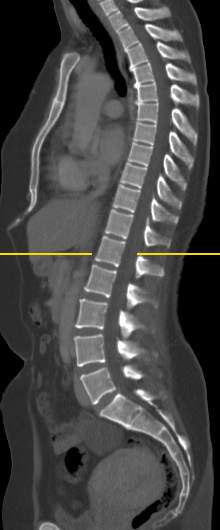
The yellow line on this side view shows where the following axial slice lies.
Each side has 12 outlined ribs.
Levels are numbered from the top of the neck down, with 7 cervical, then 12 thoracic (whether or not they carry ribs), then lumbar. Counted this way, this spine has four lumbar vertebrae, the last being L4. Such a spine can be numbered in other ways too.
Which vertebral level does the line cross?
The slice is at T12.
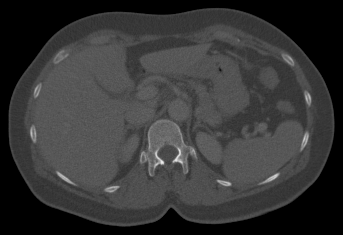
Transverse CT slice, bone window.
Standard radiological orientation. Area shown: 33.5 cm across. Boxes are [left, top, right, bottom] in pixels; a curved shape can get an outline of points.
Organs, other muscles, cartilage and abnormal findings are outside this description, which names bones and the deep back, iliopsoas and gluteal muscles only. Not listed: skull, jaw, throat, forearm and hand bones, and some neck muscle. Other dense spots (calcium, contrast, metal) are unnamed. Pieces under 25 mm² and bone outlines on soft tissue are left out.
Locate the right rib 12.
At [140, 152, 146, 162].
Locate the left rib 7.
At [281, 54, 292, 65].
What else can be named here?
Right rib 7: [53, 51, 68, 62]
Left rib 11: [216, 180, 231, 185]
Right rib 8: [33, 83, 40, 98]
Left rib 10: [258, 172, 279, 184]
Right rib 9: [30, 125, 35, 142]
Left rib 9: [301, 132, 308, 150]
Right rib 10: [56, 171, 75, 185]
Right paraspinal muscles: [112, 172, 165, 205]
Right rib 11: [104, 186, 119, 191]
Left rib 8: [304, 91, 311, 105]
Left paraspinal muscles: [176, 168, 225, 202]
T12: [147, 120, 189, 176]